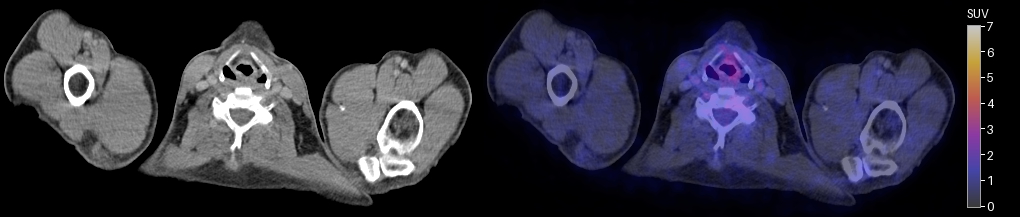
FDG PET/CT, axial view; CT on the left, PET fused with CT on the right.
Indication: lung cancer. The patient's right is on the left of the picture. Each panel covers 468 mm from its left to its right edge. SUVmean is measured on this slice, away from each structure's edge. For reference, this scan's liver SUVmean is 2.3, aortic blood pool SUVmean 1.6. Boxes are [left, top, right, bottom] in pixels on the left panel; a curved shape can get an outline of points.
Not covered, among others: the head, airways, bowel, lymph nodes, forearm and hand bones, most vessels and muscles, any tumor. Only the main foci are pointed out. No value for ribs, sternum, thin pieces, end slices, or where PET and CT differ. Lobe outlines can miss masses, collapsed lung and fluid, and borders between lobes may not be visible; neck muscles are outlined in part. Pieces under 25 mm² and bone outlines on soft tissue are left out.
Middle of the neck.
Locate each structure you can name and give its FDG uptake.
Anatomy and uptake:
Left deep back muscles (part): [246, 136, 268, 160]; SUVmean about 0.8
Right deep back muscles (part): [203, 133, 227, 154]; SUVmean about 0.7
Left clavicle: [357, 157, 379, 181]; SUVmean about 0.8
Left humerus: [377, 101, 423, 157]; SUVmean about 0.6
Right humerus: [64, 64, 93, 107]; SUVmean about 0.7
Left scapula: [379, 154, 414, 176]; SUVmean about 0.6
Cervical vertebrae (parts of two levels): [235, 88, 250, 94] and outline 229,95 237,101 260,98 257,103 261,107 273,104 268,110 271,120 267,123 258,121 244,130 239,147 233,149 231,147 237,138 235,130 215,115 212,106 215,98 225,102; SUVmean about 1.6